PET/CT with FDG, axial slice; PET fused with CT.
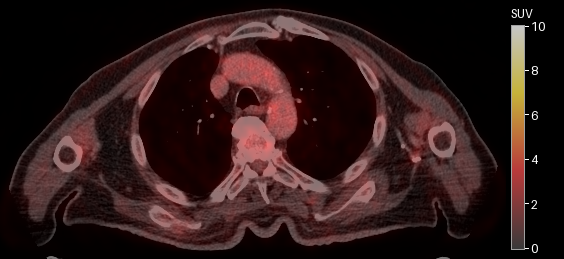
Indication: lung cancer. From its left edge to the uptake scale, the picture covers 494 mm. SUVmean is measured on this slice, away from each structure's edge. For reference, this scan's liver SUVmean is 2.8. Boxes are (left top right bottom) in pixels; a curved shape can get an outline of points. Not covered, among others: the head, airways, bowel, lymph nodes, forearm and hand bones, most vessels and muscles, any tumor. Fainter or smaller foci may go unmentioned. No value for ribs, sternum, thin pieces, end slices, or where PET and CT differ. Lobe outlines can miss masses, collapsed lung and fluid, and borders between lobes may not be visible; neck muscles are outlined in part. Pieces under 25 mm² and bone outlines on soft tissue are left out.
Chest.
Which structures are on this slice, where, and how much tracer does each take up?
[{"structure": "left lower lobe", "location": "(288 142 365 178)", "uptake": "SUVmean 0.5, well below the liver"}, {"structure": "right lower lobe", "location": "outline 229,146 230,161 224,175 205,192 189,192 171,182 207,168", "uptake": "SUVmean 0.7, well below the liver"}, {"structure": "left upper lobe", "location": "(258 37 374 158)", "uptake": "SUVmean 0.6, well below the liver"}, {"structure": "right upper lobe", "location": "(140 49 230 181)", "uptake": "SUVmean 0.6, well below the liver"}, {"structure": "aorta", "location": "(223 54 296 138)", "uptake": "SUVmean 2.5, similar to the liver"}, {"structure": "left deep back muscles", "location": "(269 183 299 202)", "uptake": "SUVmean 0.8"}, {"structure": "right deep back muscles", "location": "(231 185 259 207)", "uptake": "SUVmean 0.9"}, {"structure": "left humerus", "location": "(428 122 455 156)", "uptake": "SUVmean 1.1"}, {"structure": "right humerus", "location": "(54 135 82 171)", "uptake": "SUVmean 1.0"}, {"structure": "left scapula", "location": "outline 368,180 373,181 374,191 366,201 353,200 338,212 321,220 316,216 316,214 325,216 337,211", "uptake": "SUVmean 1.5"}, {"structure": "right scapula", "location": "outline 152,205 161,207 178,220 199,225 192,228 176,222 167,226 162,225 149,215", "uptake": "SUVmean 1.4"}, {"structure": "sternum", "location": "(220 23 279 44)"}, {"structure": "vertebrae (parts of three levels)", "location": "(243 117 257 121) and (232 117 274 161) and (265 163 296 187) and (228 166 256 198) and (258 182 268 201)", "uptake": "SUVmean 2.3"}, {"structure": "right ribs", "location": "(185 40 201 53) and (138 74 157 107) and (132 136 145 165) and outline 234,157 242,162 242,169 222,199 215,199 211,194 233,170 and (157 185 191 205)"}, {"structure": "left ribs", "location": "(298 23 327 39) and (359 62 378 90) and (372 117 384 145) and outline 278,151 289,165 321,183 325,190 302,187 274,162 and (345 162 365 182)"}]